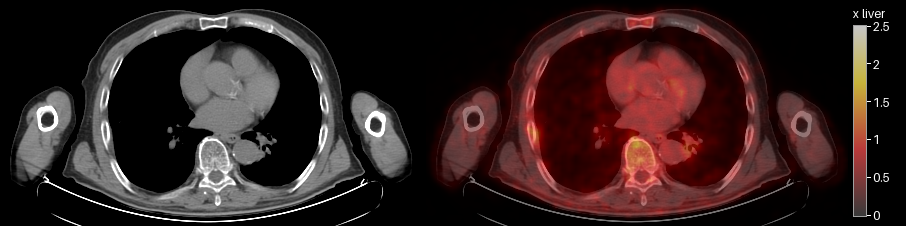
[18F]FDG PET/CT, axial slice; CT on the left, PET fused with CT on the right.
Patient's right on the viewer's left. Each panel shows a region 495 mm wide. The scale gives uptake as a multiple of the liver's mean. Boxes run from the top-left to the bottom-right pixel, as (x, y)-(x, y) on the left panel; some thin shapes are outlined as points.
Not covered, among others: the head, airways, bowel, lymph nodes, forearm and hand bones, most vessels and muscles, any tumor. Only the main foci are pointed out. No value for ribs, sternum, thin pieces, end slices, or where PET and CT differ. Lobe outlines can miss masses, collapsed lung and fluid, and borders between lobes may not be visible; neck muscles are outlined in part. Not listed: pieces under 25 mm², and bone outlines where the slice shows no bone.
Chest.
Anatomy and uptake:
- Left lower lobe: (241, 122)-(318, 185); mean uptake 0.4 times the liver's
- Right lower lobe: (113, 111)-(208, 192); mean uptake 0.4 times the liver's
- Right middle lobe: (108, 35)-(204, 130); mean uptake 0.3 times the liver's
- Left upper lobe: (225, 28)-(320, 128); mean uptake 0.2 times the liver's
- Right upper lobe: (167, 29)-(224, 46)
- Myocardium: (241, 69)-(280, 113); mean uptake 0.9 times the liver's
- Left atrium: (198, 98)-(250, 131); mean uptake 0.8 times the liver's
- Right atrium: (179, 53)-(206, 103); mean uptake 0.7 times the liver's
- Right ventricle: (224, 46)-(260, 77); mean uptake 0.6 times the liver's
- Aorta: (204, 65)-(230, 92) and (233, 139)-(261, 164); mean uptake 0.7 times the liver's
- Left deep back muscles: (222, 188)-(254, 203); mean uptake 0.4 times the liver's
- Right deep back muscles: (182, 190)-(212, 204); mean uptake 0.5 times the liver's
- Left humerus: (365, 111)-(387, 136); mean uptake 0.2 times the liver's
- Right humerus: (37, 105)-(57, 131); mean uptake 0.2 times the liver's
- Sternum: (199, 17)-(228, 29)
- Vertebrae (parts of two levels): (199, 138)-(234, 191) and (215, 195)-(219, 204); mean uptake 1.1 times the liver's
- Right ribs: (110, 59)-(121, 78) and (100, 86)-(108, 108) and (102, 123)-(109, 148) and (109, 158)-(132, 192)
- Left ribs: (270, 27)-(289, 40) and (311, 64)-(321, 81) and (320, 96)-(327, 113) and (318, 127)-(326, 151) and (296, 159)-(315, 185)